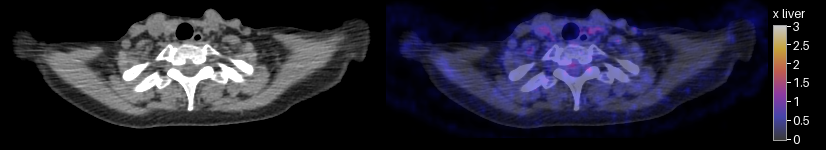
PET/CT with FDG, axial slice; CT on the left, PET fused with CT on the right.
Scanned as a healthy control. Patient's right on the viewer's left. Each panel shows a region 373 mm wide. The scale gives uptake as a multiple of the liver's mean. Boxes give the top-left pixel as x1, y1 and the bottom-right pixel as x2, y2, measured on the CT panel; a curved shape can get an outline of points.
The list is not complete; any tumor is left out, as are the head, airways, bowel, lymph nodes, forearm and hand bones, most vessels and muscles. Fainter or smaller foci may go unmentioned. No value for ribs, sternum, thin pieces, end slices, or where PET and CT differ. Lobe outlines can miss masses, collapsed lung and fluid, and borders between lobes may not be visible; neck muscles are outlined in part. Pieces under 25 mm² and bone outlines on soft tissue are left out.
Level of the thoracic inlet.
The right thyroid lobe is at x1=167 y1=22 x2=178 y2=32. Left deep back muscles x1=196 y1=82 x2=223 y2=104: mean uptake 0.3 times the liver's. Right deep back muscles, x1=158 y1=84 x2=184 y2=104, mean uptake 0.3 times the liver's. Vertebrae (parts of two levels) x1=170 y1=45 x2=204 y2=64 and x1=201 y1=67 x2=226 y2=83 and x1=169 y1=68 x2=178 y2=72 and outline 199,71 211,75 195,84 192,107 189,109 189,96 184,87 170,77 169,73 180,73 184,78 194,78 and x1=158 y1=76 x2=171 y2=87: mean uptake 0.5 times the liver's. Right ribs at x1=157 y1=49 x2=167 y2=59 and x1=122 y1=64 x2=147 y2=80 and x1=133 y1=73 x2=159 y2=91. Left ribs: x1=232 y1=61 x2=252 y2=73 and x1=219 y1=64 x2=244 y2=81.